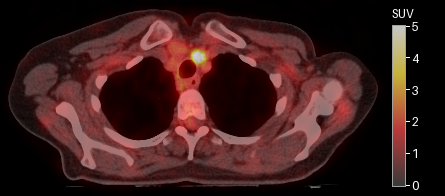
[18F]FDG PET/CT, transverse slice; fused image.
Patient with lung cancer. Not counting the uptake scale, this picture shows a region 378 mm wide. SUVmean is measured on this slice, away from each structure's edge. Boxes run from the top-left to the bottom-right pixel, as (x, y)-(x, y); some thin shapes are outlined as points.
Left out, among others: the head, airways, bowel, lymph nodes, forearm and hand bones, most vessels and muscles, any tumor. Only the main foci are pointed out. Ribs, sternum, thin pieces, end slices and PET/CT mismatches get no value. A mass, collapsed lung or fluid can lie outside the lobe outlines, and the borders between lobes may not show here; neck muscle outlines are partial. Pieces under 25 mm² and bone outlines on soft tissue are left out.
Chest.
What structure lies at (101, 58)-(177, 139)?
Right upper lobe, SUVmean 0.3.
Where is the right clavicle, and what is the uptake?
At (140, 21)-(171, 50); SUVmean 1.1.
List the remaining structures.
Left humerus: (318, 79)-(344, 104)
Right scapula: outline (64, 101) (73, 106) (89, 137) (121, 150) (126, 157) (95, 149) (92, 153) (95, 166) (84, 165) (83, 149) (71, 123) (56, 111) (57, 105); SUVmean 0.8
Left upper lobe: (200, 54)-(274, 134); SUVmean 0.3
Right ribs: (126, 57)-(142, 68) and (97, 75)-(107, 88) and (92, 95)-(100, 111) and outline (105, 128) (129, 140) (147, 140) (164, 132) (167, 133) (156, 144) (129, 147) (114, 139)
Vertebrae (parts of three levels): (182, 91)-(201, 96) and (178, 97)-(204, 119) and (175, 128)-(207, 159) and (212, 137)-(221, 142) and (163, 138)-(170, 144); SUVmean 1.8
Left deep back muscles: (197, 138)-(224, 157); SUVmean 0.8
Left scapula: (291, 91)-(333, 160); SUVmean 0.7
Right deep back muscles: (162, 137)-(187, 157); SUVmean 0.8
Left clavicle: (207, 23)-(246, 49); SUVmean 0.9
Left ribs: (240, 55)-(254, 65) and (269, 75)-(279, 87) and (275, 97)-(285, 114) and (214, 130)-(257, 143)
There is a focus of increased uptake in the chest, near the midline (peak above SUV 5, the top of the scale), at (191, 50)-(205, 63).